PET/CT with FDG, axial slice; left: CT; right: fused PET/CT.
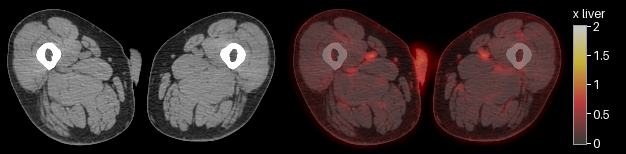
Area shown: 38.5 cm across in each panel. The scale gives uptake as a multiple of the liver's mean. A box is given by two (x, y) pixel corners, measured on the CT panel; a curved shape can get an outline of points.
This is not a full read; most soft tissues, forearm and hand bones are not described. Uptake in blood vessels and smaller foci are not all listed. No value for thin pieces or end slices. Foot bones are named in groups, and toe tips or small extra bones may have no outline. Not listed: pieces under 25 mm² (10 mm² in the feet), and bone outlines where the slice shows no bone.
Thigh level.
On this slice:
Left femur: (220, 42)-(245, 69); mean uptake 0.2 times the liver's
Right femur: (36, 42)-(60, 69); mean uptake 0.2 times the liver's